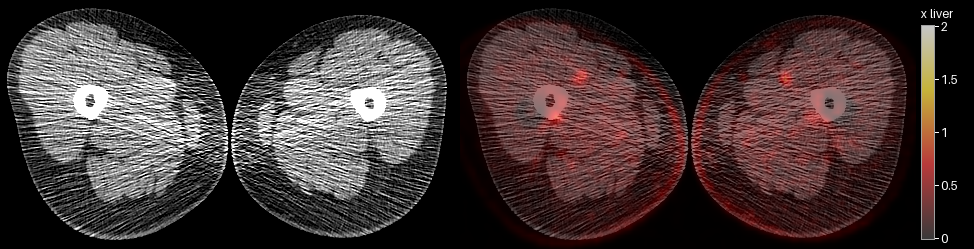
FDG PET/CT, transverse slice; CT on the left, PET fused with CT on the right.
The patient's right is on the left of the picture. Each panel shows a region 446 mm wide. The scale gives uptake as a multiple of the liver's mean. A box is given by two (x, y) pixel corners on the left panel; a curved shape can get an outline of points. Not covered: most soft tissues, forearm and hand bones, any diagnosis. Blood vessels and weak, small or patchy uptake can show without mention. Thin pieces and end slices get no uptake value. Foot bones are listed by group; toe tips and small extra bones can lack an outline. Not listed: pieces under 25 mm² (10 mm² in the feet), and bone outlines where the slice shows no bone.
Thighs.
On this slice:
Left femur: (350, 87)-(386, 121); mean uptake 0.2 times the liver's
Right femur: (73, 84)-(108, 119); mean uptake 0.3 times the liver's